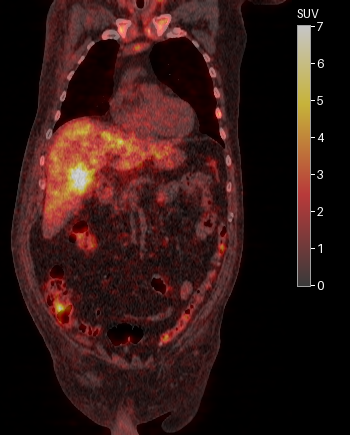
18F-FDG PET/CT, coronal reformat; PET fused with CT.
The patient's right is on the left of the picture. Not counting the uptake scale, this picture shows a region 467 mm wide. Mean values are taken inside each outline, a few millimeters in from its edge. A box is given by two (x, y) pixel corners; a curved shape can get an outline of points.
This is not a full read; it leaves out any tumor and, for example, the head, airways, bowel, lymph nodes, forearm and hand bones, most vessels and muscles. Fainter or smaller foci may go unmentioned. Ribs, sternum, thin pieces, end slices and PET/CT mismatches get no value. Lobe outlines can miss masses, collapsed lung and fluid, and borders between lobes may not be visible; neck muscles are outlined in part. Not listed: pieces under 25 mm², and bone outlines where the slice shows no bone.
The plane lies in the middle of the trunk.
Outlined structures:
Liver: (41, 118)-(172, 237); mean SUV 3.0 outside the focus
Lower lobe of the left lung: (199, 116)-(223, 145); mean SUV 0.4
Lower lobe of the right lung: (55, 114)-(78, 126)
Middle lobe of the right lung: (62, 86)-(111, 115); mean SUV 0.4
Upper lobe of the left lung: (149, 37)-(214, 123); mean SUV 0.4
Upper lobe of the right lung: (69, 41)-(118, 89); mean SUV 0.3
Pancreas: outline (138, 176) (148, 176) (151, 178) (152, 183) (141, 183) (135, 186) (121, 207) (119, 203) (121, 189) (131, 180) (136, 180); mean SUV 1.3
Stomach with its contents: (152, 146)-(185, 170); mean SUV 2.2
Left lobe of the thyroid: (141, 11)-(147, 14)
Heart muscle: (151, 96)-(195, 138); mean SUV 1.2
Right atrium: (109, 92)-(125, 123); mean SUV 1.1
Left ventricle: (162, 101)-(189, 132); mean SUV 1.2
Right ventricle: (123, 90)-(162, 136); mean SUV 1.5
Aorta: (127, 73)-(133, 80) and (127, 92)-(129, 95)
Portal or splenic vein: (111, 150)-(117, 153)
Pulmonary artery: (140, 82)-(156, 91); mean SUV 1.2
Left clavicle: (152, 15)-(170, 35); mean SUV 2.8
Right clavicle: (116, 19)-(129, 36); mean SUV 2.7
Right ribs: (102, 30)-(118, 38) and (88, 43)-(93, 50) and (78, 56)-(83, 63) and (67, 71)-(73, 80) and (60, 92)-(65, 100) and (55, 111)-(59, 121) and (45, 129)-(51, 138) and (40, 156)-(42, 164) and (39, 180)-(44, 188)
Left ribs: (166, 28)-(185, 36) and (192, 41)-(197, 48) and (203, 54)-(209, 61) and (208, 67)-(214, 76) and (213, 88)-(218, 96) and (215, 109)-(220, 117) and (219, 129)-(225, 140) and (226, 156)-(229, 164) and (227, 182)-(230, 190)
A focus of increased uptake lies in the liver, at (68, 163)-(92, 192); peak above the display maximum of SUV 7.
There is also increased uptake at (57, 306)-(63, 310) (SUV up to 6.7 here), outside the named organs.